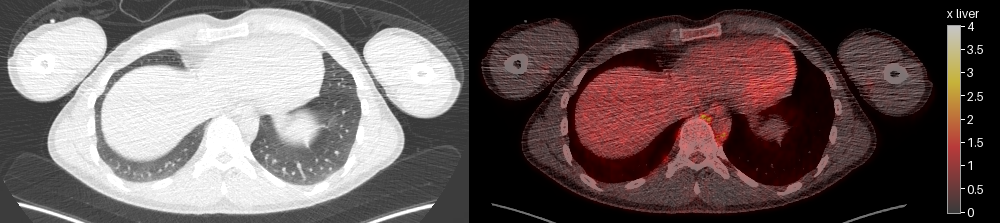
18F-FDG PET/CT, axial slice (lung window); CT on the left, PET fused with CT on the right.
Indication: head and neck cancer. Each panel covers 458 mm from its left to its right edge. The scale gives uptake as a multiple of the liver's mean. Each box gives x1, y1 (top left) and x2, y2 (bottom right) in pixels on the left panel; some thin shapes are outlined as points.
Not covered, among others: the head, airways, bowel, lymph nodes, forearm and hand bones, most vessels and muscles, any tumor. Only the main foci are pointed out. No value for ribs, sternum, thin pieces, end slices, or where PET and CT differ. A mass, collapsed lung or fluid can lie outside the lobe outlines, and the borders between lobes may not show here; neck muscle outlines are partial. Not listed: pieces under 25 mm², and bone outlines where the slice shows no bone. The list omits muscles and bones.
Level of the lung bases and upper abdomen.
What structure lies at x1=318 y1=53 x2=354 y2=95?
Left upper lobe, mean uptake 0.2 times the liver's.
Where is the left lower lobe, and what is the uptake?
At x1=249 y1=95 x2=359 y2=186; mean uptake 0.3 times the liver's.
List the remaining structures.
Right ventricle: x1=204 y1=37 x2=292 y2=93; mean uptake 0.8 times the liver's
Myocardium: x1=256 y1=40 x2=323 y2=107; mean uptake 1.0 times the liver's
Inferior vena cava: x1=196 y1=95 x2=224 y2=118; mean uptake 0.9 times the liver's
Aorta: x1=239 y1=116 x2=257 y2=135; mean uptake 0.9 times the liver's
Liver: x1=103 y1=70 x2=210 y2=154; mean uptake on this slice 1.0 times the whole liver's mean
Left ventricle: x1=279 y1=46 x2=315 y2=91; mean uptake 1.0 times the liver's
Right middle lobe: x1=120 y1=50 x2=188 y2=74
Right lower lobe: outline 119,70 124,75 102,102 101,131 107,143 122,155 134,158 161,155 192,127 210,119 196,151 175,174 161,180 133,183 117,177 100,160 94,105 108,79; mean uptake 0.4 times the liver's
There is a focus of increased uptake in the lower chest or upper abdomen, near the midline, next to the spine and the aorta (peak uptake 2.5 times the liver's mean), at x1=228 y1=115 x2=236 y2=120. At the edge of a vertebra, degenerative change or muscle can take up FDG; infection, inflammation or a tumor can look the same.